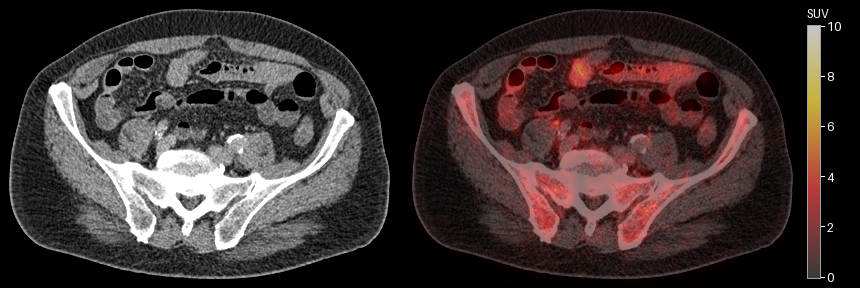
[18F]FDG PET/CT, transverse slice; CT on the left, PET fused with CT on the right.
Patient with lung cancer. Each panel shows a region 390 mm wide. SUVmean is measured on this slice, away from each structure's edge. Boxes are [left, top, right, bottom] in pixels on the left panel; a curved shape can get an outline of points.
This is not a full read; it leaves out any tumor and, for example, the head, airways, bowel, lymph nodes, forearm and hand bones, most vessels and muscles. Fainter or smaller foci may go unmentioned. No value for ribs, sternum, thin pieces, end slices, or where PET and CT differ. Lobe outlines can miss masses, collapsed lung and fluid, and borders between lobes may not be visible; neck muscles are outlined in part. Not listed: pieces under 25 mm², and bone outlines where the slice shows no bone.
Pelvic level.
The left iliac artery is at [227, 134, 246, 153], mean SUV 1.1. Right iliac artery at [155, 120, 168, 139]. The left iliac vein is at [209, 145, 234, 164], mean SUV 1.7. Right iliac vein at [157, 139, 169, 153]. The left paraspinal muscles are at [190, 219, 212, 250], mean SUV 1.0. Right paraspinal muscles [155, 212, 180, 245]: mean SUV 0.6. Left gluteus maximus [238, 219, 317, 258]: mean SUV 0.6. The right gluteus maximus is at [76, 203, 125, 242], mean SUV 0.5. Left gluteus medius, outline 347,140 357,143 359,156 353,178 342,195 280,221 255,224 258,212 270,202 322,174 340,154, mean SUV 0.6. Right gluteus medius, outline 47,115 59,122 72,144 119,194 122,208 117,213 87,198 53,164 44,139, mean SUV 0.7. Left iliopsoas muscle [240, 129, 326, 176]: mean SUV 0.8. Right iliopsoas muscle [81, 119, 151, 161]: mean SUV 0.8. The left pelvic bone is at outline 340,108 352,116 353,123 342,133 329,160 271,196 250,217 236,244 219,249 214,233 216,225 234,205 253,192 257,176 267,180 281,179 312,164 324,149, mean SUV 2.6. The right pelvic bone is at outline 58,82 71,88 72,113 83,140 105,161 127,164 124,172 132,189 155,219 146,242 130,232 130,225 125,221 127,210 112,179 62,121 49,92 50,87, mean SUV 2.6. Sacrum [125, 164, 256, 233]: mean SUV 2.2. Vertebra: [159, 150, 204, 164].
There is increased uptake outside the named organs at [171, 63, 182, 77] (SUV up to 5.0 here).